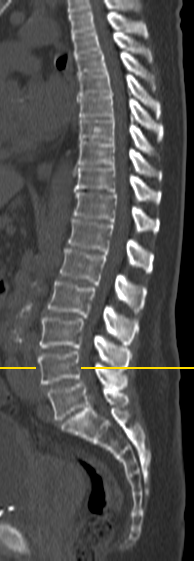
Sagittal CT along the spine; the yellow line, broken over the vertebra, marks the level of the next picture.
The line crosses the L4 vertebral body.
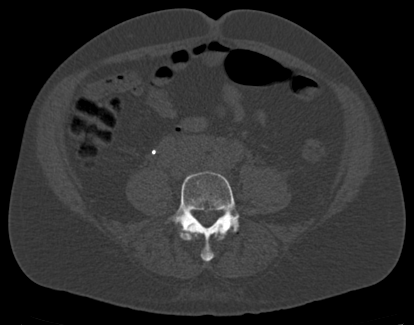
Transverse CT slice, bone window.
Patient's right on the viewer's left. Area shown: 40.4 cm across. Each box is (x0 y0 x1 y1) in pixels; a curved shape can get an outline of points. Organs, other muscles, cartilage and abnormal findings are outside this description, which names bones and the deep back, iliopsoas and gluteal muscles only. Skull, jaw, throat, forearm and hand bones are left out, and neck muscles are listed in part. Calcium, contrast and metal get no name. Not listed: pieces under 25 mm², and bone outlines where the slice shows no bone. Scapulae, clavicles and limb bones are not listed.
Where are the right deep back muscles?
At (134 228 199 276).
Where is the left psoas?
At (240 167 286 210).
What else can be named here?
Part of L5: (234 222 237 231)
Right psoas: (128 167 172 213)
Part of L3: (200 245 213 260) and (215 232 224 238)
Left deep back muscles: (214 228 278 276)
L4 vertebra: (169 172 237 244)